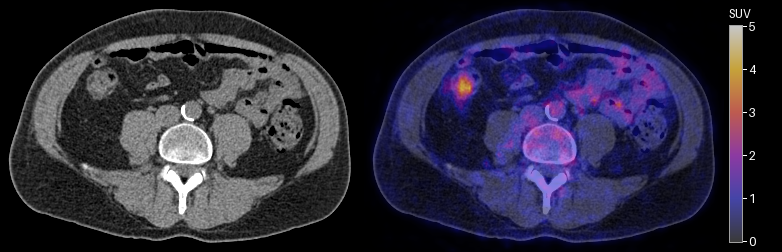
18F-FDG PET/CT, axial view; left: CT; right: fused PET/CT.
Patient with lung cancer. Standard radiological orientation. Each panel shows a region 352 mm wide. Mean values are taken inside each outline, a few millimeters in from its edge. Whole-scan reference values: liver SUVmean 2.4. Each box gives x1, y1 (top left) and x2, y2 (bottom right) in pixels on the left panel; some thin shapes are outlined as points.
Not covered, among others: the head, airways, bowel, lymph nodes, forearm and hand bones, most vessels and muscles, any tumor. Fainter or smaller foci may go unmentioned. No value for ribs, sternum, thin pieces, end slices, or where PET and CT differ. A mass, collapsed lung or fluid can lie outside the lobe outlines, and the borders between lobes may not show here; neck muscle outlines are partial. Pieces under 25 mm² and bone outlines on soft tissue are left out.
Abdominal level.
[{"structure": "aorta", "location": "x1=181 y1=102 x2=201 y2=118", "uptake": "SUVmean 1.8, below the liver"}, {"structure": "inferior vena cava", "location": "x1=158 y1=105 x2=178 y2=123", "uptake": "SUVmean 1.4, below the liver"}, {"structure": "left deep back muscles", "location": "x1=190 y1=182 x2=251 y2=226", "uptake": "SUVmean 0.6"}, {"structure": "right deep back muscles", "location": "x1=115 y1=179 x2=175 y2=223", "uptake": "SUVmean 0.6"}, {"structure": "left psoas", "location": "x1=213 y1=115 x2=249 y2=161", "uptake": "SUVmean 0.5"}, {"structure": "right psoas", "location": "x1=122 y1=112 x2=158 y2=160", "uptake": "SUVmean 0.8"}, {"structure": "right ilium", "location": "x1=81 y1=164 x2=92 y2=171"}, {"structure": "vertebrae (parts of two levels)", "location": "x1=159 y1=122 x2=212 y2=163 and x1=158 y1=165 x2=168 y2=178 and outline 170,170 175,173 182,186 196,173 201,176 200,183 186,192 186,208 183,212 179,212 178,190 165,178", "uptake": "SUVmean 1.5"}]